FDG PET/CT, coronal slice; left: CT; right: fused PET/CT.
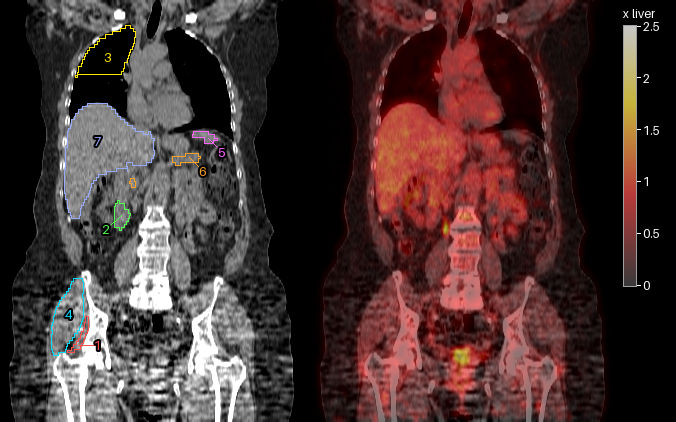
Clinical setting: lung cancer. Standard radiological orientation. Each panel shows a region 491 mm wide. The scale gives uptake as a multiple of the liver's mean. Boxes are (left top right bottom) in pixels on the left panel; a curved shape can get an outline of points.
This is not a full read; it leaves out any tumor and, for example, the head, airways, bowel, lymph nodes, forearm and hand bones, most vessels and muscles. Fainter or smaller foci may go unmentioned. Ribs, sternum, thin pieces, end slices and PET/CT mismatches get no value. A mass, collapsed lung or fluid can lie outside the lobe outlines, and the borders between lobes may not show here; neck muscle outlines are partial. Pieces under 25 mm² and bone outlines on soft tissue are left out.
The plane lies in the middle of the trunk.
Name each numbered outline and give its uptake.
1: right gluteus minimus
2: right kidney
3: upper lobe of the right lung, about 0.2 x liver
4: right gluteus medius, about 0.5 x liver
5: spleen
6: pancreas, about 0.6 x liver
7: liver, mean uptake on this slice 1.0 times the whole liver's mean
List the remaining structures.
Left kidney: (195 225 203 233)
Lower lobe of the left lung: (174 100 231 137); about 0.1 x liver
Lower lobe of the right lung: (69 88 126 118); about 0.3 x liver
Middle lobe of the right lung: (72 75 126 105); about 0.3 x liver
Upper lobe of the left lung: (165 28 228 112); about 0.2 x liver
Stomach with its contents: (162 134 188 155); about 0.8 x liver
Heart muscle: outline 172,94 182,94 183,97 187,97 190,106 190,118 187,124 183,124 182,127 170,127 169,130 168,127 162,127 161,124 158,124 158,119 160,122 165,122 166,125 175,125 176,122 181,121 184,115 182,103 179,99 173,99
Left atrium: (153 91 169 118)
Right atrium: (127 91 151 124); about 0.7 x liver
Left ventricle: (160 97 183 124); about 0.8 x liver
Aorta: (141 44 168 87) and (152 163 169 199); about 0.8 x liver
IVC: outline 144,169 147,169 146,174 144,175 145,180 143,181 143,187 141,193 139,190 138,193 136,194 136,196 140,197 140,199 138,200 135,212 133,212 133,200 136,191 138,190 138,181 141,184 142,181 144,180 144,178 142,177 142,172 144,171 and (134 122 148 133)
Pulmonary artery: (152 63 170 77); about 0.7 x liver
Left gluteus medius: (215 284 250 352); about 0.3 x liver
Left gluteus minimus: outline 213,316 218,337 220,338 221,343 224,344 227,352 221,352 215,343 211,327
Left psoas muscle: (171 238 189 287); about 0.4 x liver
Left iliopsoas muscle: (190 288 211 315); about 0.4 x liver
Right psoas muscle: (114 234 137 283); about 0.4 x liver
Right iliopsoas muscle: (91 278 111 312)
Left iliac bone and acetabulum: outline 215,278 222,278 220,293 211,309 210,322 211,337 214,346 217,347 217,352 201,356 200,365 203,371 197,374 196,371 188,371 188,363 193,346 192,322 196,316 204,313 207,306 212,302; about 0.5 x liver
Left ischiopubic ramus: (170 381 179 396)
Right iliac bone and acetabulum: (81 272 110 368); about 0.7 x liver
Right ischiopubic ramus: (116 381 123 393)
Sacrum: (130 291 171 308); about 0.7 x liver
Left clavicle: (186 16 195 24)
Right clavicle: (114 9 124 18)
Left femur: (195 350 245 421); about 0.4 x liver
Right femur: (53 347 102 421); about 0.5 x liver
Vertebrae (parts of four levels): (141 206 168 227) and (139 231 169 249) and (138 253 168 274) and (133 275 168 290); about 0.9 x liver
Right ribs: (113 25 120 30) and (93 38 97 43) and (78 53 83 58) and (72 69 74 74) and (68 84 72 90) and (65 100 69 105) and (65 116 69 124) and (63 138 66 146) and (60 163 63 168) and (60 191 62 196)
Left ribs: (185 31 193 37) and (207 47 211 52) and (221 66 225 71) and (226 81 230 87) and (229 91 233 99) and (231 103 234 112) and (231 122 234 130) and (233 144 236 152) and (237 169 241 177) and (239 200 242 205)
There is also increased uptake at (147 353 150 358) (up to 2.1 x liver).